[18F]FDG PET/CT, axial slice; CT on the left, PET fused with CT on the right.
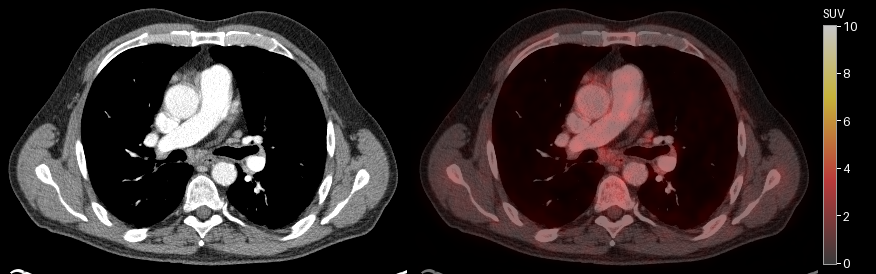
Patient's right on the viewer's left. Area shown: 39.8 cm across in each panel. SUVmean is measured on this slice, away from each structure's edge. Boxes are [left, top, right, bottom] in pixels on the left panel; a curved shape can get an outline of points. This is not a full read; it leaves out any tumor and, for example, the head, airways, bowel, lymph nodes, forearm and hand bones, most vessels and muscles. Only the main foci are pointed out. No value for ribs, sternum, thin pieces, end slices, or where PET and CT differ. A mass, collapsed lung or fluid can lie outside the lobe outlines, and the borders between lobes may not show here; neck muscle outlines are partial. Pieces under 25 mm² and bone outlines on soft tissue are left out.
Chest.
[{"structure": "left lower lobe", "location": "[227, 168, 315, 229]", "uptake": "SUVmean about 0.7"}, {"structure": "right lower lobe", "location": "[120, 164, 192, 228]", "uptake": "SUVmean about 0.6"}, {"structure": "left upper lobe", "location": "[210, 45, 326, 191]", "uptake": "SUVmean about 0.4"}, {"structure": "right upper lobe", "location": "[82, 44, 198, 218]", "uptake": "SUVmean about 0.5"}, {"structure": "aorta", "location": "[165, 85, 198, 118] and [211, 161, 236, 184]", "uptake": "SUVmean about 1.6"}, {"structure": "pulmonary artery", "location": "[159, 68, 230, 151] and [250, 156, 264, 171]", "uptake": "SUVmean about 1.8"}, {"structure": "left deep back muscles", "location": "[208, 225, 242, 246]", "uptake": "SUVmean about 0.6"}, {"structure": "right deep back muscles", "location": "[163, 227, 196, 246]", "uptake": "SUVmean about 0.6"}, {"structure": "left scapula", "location": "outline 360,170 367,172 367,182 350,195 335,215 322,222 340,202 349,196"}, {"structure": "right scapula", "location": "outline 41,164 48,168 64,202 86,219 71,213 60,200 56,189 39,178 36,168"}, {"structure": "sternum", "location": "[190, 32, 225, 45]"}, {"structure": "vertebra", "location": "[183, 176, 221, 211] and [185, 218, 221, 237]", "uptake": "SUVmean about 2.3"}, {"structure": "right ribs", "location": "outline 145,33 146,44 128,47 119,52 97,72 103,59 114,48 and [76, 142, 85, 177] and [93, 202, 110, 224] and [125, 229, 146, 241]"}, {"structure": "left ribs", "location": "[270, 41, 292, 57] and [327, 122, 333, 155] and [319, 176, 330, 201] and [222, 205, 247, 226] and [282, 215, 313, 240]"}]